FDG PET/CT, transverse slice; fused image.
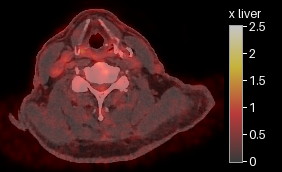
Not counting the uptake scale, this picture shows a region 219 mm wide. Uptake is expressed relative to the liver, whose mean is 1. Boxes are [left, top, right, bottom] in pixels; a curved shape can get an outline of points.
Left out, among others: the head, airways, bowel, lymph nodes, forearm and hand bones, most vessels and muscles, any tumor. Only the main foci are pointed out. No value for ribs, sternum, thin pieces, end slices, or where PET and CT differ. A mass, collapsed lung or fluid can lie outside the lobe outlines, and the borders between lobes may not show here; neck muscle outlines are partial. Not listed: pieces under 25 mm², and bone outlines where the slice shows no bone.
Middle of the neck.
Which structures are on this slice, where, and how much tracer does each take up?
Outlined structures:
- Cervical vertebrae (parts of two levels): [85, 63, 119, 82] and outline 117,71 115,81 127,77 127,90 116,88 104,98 102,117 99,119 96,97 87,88 72,90 72,80 81,77 92,89 102,92 108,90 112,83 106,82 and [85, 71, 96, 82]; mean uptake 0.8 times the liver's